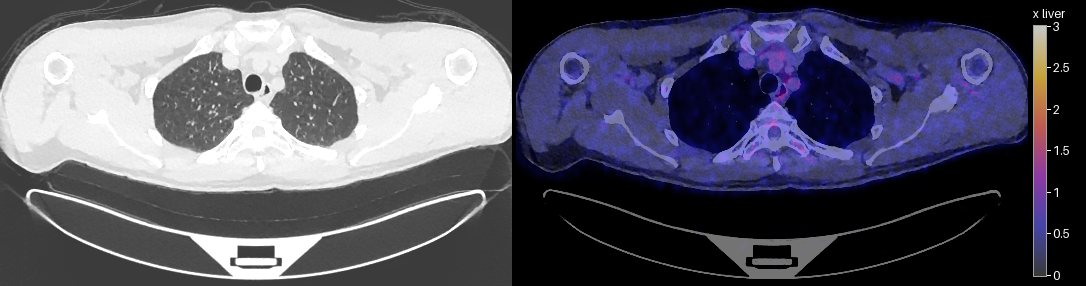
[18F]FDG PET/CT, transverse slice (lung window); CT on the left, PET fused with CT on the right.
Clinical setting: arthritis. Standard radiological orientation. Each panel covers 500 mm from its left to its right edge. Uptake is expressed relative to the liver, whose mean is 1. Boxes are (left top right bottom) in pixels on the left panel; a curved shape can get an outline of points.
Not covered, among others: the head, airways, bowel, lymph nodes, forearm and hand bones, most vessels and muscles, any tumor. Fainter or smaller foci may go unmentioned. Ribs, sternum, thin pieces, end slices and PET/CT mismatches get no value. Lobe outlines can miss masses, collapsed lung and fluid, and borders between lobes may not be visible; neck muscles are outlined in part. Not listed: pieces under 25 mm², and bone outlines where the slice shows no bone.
Thoracic level.
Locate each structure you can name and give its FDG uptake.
On this slice:
- Upper lobe of the left lung: (272 50 360 147); about 0.2 x liver
- Upper lobe of the right lung: (152 50 252 154); about 0.2 x liver
- Left paraspinal muscles: (264 150 293 172); about 0.5 x liver
- Right paraspinal muscles: (223 150 254 173); about 0.5 x liver
- Left clavicle: (279 27 294 49)
- Right clavicle: (226 33 237 52)
- Left humerus: (447 49 476 83); about 0.5 x liver
- Right humerus: (43 52 72 83); about 0.4 x liver
- Left scapula: outline 434,95 438,98 438,104 433,111 419,112 414,115 400,137 384,146 370,150 362,155 357,163 351,163 359,153 367,148 378,147 397,136 407,124 414,104 419,99 430,98; about 0.4 x liver
- Right scapula: outline 101,110 105,112 114,134 124,144 139,151 141,155 157,159 160,164 156,166 127,149 116,140 108,127 90,123 89,116 94,116
- Sternum: (233 20 281 40)
- Vertebrae (parts of two levels): (245 102 272 117) and (227 121 292 160) and (258 162 263 170); about 0.7 x liver
- Right ribs: outline 209,32 212,33 208,44 210,50 205,53 198,53 184,61 184,57 192,52 197,41 and (146 79 157 96) and outline 237,121 240,122 240,131 225,152 208,161 198,161 200,155 219,145 232,132 and (149 130 162 146)
- Left ribs: (299 33 332 62) and (355 86 365 101) and outline 276,120 299,142 336,153 331,158 323,158 293,148 276,132 and (355 125 365 139)